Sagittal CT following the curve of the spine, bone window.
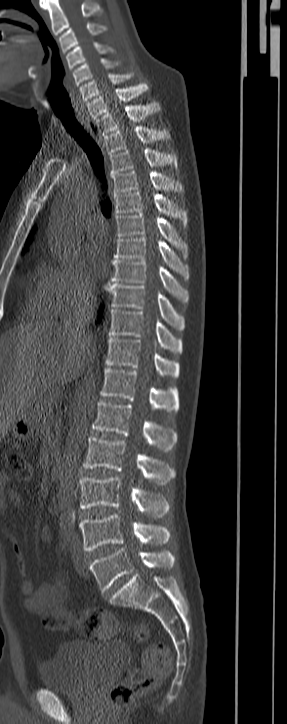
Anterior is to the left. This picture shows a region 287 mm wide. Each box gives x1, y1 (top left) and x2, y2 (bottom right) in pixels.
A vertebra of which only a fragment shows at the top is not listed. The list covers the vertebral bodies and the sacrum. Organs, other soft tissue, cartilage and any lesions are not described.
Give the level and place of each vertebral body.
Vertebral levels from the top down:
C2: x1=46 y1=0 x2=67 y2=34 (cut by the top edge)
C3: x1=60 y1=32 x2=77 y2=49
C4: x1=67 y1=48 x2=83 y2=64
C5: x1=75 y1=66 x2=90 y2=81
C6: x1=81 y1=82 x2=98 y2=97
C7: x1=88 y1=99 x2=106 y2=116
T1: x1=98 y1=115 x2=115 y2=132
T2: x1=105 y1=134 x2=125 y2=151
T3: x1=110 y1=153 x2=131 y2=170
T4: x1=114 y1=173 x2=137 y2=191
T5: x1=115 y1=192 x2=141 y2=212
T6: x1=117 y1=216 x2=142 y2=235
T7: x1=117 y1=239 x2=144 y2=257
T8: x1=115 y1=262 x2=144 y2=283
T9: x1=111 y1=284 x2=142 y2=308
T10: x1=110 y1=310 x2=142 y2=334
T11: x1=106 y1=340 x2=140 y2=365
T12: x1=102 y1=370 x2=136 y2=397
L1: x1=95 y1=403 x2=131 y2=432
L2: x1=85 y1=438 x2=124 y2=468
L3: x1=81 y1=478 x2=120 y2=507
L4: x1=80 y1=515 x2=121 y2=550
L5: x1=91 y1=551 x2=131 y2=588
Sacrum and coccyx: x1=109 y1=574 x2=189 y2=702